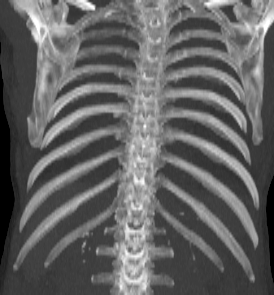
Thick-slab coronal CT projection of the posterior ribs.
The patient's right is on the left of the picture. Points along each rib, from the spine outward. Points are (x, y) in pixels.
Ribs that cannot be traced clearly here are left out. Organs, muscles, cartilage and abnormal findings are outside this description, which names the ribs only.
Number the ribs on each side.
Right 1st rib: (119, 3)
Left 1st rib: (198, 7)
Right 2nd rib: (99, 8) (82, 18)
Left 2nd rib: (178, 6)
Right 3rd rib: (123, 18) (103, 19) (84, 27)
Left 3rd rib: (181, 16) (201, 16)
Right 4th rib: (126, 33) (105, 34) (84, 36)
Left 4th rib: (184, 34) (205, 34)
Right 5th rib: (124, 51) (104, 49) (82, 53)
Left 5th rib: (182, 52) (204, 51) (224, 56)
Right 6th rib: (121, 71) (100, 69) (79, 73)
Left 6th rib: (179, 73) (200, 71) (220, 77)
Right 7th rib: (118, 89) (97, 86) (76, 94)
Left 7th rib: (176, 94) (197, 93) (217, 101)
Right 8th rib: (116, 109) (96, 109) (74, 119)
Left 8th rib: (174, 111) (195, 115) (216, 125)
Right 9th rib: (115, 130) (94, 135) (72, 147)
Left 9th rib: (173, 134) (193, 140) (213, 152)
Right 10th rib: (113, 153) (90, 165) (68, 177)
Left 10th rib: (170, 158) (190, 168) (209, 181)
Right 11th rib: (109, 181) (86, 195) (64, 209)
Left 11th rib: (167, 183) (186, 197) (206, 214)
Right 12th rib: (106, 214) (84, 228) (63, 242)
Left 12th rib: (164, 212) (184, 230) (205, 247)